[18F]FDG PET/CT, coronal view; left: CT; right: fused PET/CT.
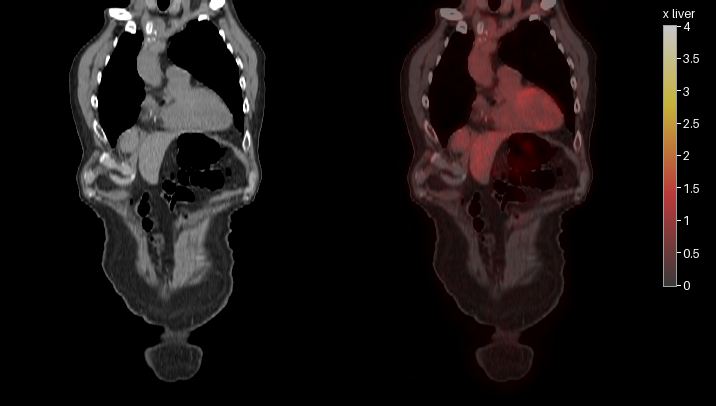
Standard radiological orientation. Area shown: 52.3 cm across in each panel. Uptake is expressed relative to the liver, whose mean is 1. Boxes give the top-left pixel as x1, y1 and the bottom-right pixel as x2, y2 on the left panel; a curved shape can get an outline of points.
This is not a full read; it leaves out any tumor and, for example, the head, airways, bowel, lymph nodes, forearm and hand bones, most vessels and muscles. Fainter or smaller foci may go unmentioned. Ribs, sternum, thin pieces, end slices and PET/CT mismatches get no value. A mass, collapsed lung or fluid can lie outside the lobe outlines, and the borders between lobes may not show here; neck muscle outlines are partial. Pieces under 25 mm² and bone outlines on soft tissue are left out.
The plane lies in the front part of the trunk.
Outlined structures:
Liver: x1=120 y1=128 x2=178 y2=183; here 0.8 times the whole liver's mean
Right middle lobe: x1=98 y1=94 x2=143 y2=146; mean uptake 0.1 times the liver's
Left upper lobe: x1=169 y1=22 x2=242 y2=130; mean uptake 0.1 times the liver's
Right upper lobe: x1=98 y1=31 x2=143 y2=99; mean uptake 0.1 times the liver's
Left thyroid lobe: x1=169 y1=0 x2=180 y2=11
Right thyroid lobe: x1=146 y1=0 x2=157 y2=8
Myocardium: x1=186 y1=87 x2=231 y2=130; mean uptake 0.9 times the liver's
Right atrium: x1=141 y1=97 x2=154 y2=111; mean uptake 0.5 times the liver's
Left ventricle: x1=196 y1=94 x2=227 y2=124; mean uptake 0.7 times the liver's
Right ventricle: x1=154 y1=78 x2=204 y2=130; mean uptake 0.7 times the liver's
Aorta: x1=137 y1=41 x2=165 y2=86; mean uptake 0.7 times the liver's
Pulmonary artery: x1=166 y1=66 x2=188 y2=80; mean uptake 0.6 times the liver's
Left clavicle: x1=210 y1=0 x2=223 y2=8
Right clavicle: x1=111 y1=9 x2=130 y2=18 and x1=147 y1=22 x2=152 y2=33
Right ribs: x1=125 y1=22 x2=135 y2=33 and x1=114 y1=37 x2=116 y2=46 and x1=106 y1=56 x2=108 y2=65 and x1=98 y1=72 x2=100 y2=83 and x1=92 y1=97 x2=97 y2=108 and x1=94 y1=122 x2=106 y2=140
Left ribs: x1=199 y1=16 x2=207 y2=21 and x1=219 y1=31 x2=223 y2=36 and x1=227 y1=44 x2=231 y2=52 and x1=236 y1=59 x2=242 y2=68 and x1=240 y1=78 x2=245 y2=90 and x1=243 y1=100 x2=248 y2=111 and x1=243 y1=131 x2=249 y2=149